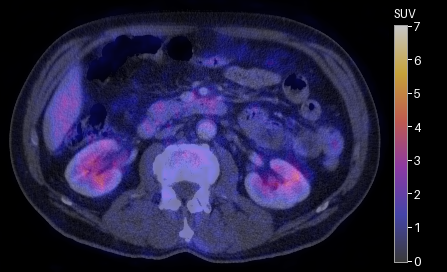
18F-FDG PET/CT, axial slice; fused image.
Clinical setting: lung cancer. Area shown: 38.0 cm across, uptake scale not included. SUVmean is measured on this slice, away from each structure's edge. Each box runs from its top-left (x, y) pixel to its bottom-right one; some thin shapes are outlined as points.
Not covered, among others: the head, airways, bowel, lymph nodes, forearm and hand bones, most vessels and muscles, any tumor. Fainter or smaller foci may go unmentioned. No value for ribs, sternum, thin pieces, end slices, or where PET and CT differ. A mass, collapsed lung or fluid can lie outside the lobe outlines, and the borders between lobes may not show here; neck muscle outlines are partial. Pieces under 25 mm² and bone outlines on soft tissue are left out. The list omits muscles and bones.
Abdominal level.
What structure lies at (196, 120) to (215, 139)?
Aorta, SUVmean 1.5.
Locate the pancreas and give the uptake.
At (148, 100) to (184, 121); SUVmean 1.7.
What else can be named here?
Liver: (42, 68) to (81, 150); SUVmean 1.7
Left kidney: (245, 158) to (309, 208); SUVmean 2.0
Inferior vena cava: (156, 128) to (177, 137)
Right kidney: (65, 138) to (121, 196); SUVmean 2.2